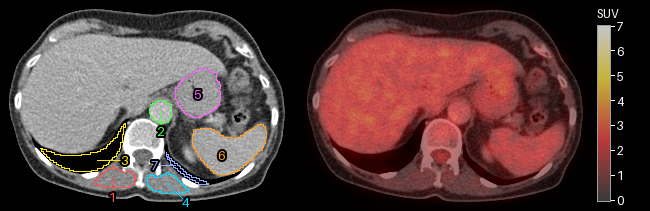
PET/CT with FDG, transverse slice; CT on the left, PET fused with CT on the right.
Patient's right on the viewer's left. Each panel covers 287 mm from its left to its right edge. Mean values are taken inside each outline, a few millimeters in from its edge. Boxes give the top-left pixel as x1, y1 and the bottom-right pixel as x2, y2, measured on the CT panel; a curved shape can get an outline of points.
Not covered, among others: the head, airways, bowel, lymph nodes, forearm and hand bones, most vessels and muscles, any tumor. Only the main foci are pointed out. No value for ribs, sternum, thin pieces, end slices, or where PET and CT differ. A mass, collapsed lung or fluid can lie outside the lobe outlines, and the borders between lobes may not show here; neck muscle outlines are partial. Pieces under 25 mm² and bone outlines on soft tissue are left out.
Lower chest and upper abdomen.
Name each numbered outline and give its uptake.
1: right deep back muscles, SUVmean 0.9
2: aorta, SUVmean 2.3, similar to the liver
3: right lower lobe, SUVmean 0.6, well below the liver
4: left deep back muscles, SUVmean 0.8
5: stomach, SUVmean 2.3, similar to the liver
6: spleen, SUVmean 2.1, below the liver
7: left lower lobe
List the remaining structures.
Left kidney: x1=184 y1=146 x2=194 y2=160
Liver: x1=21 y1=34 x2=225 y2=151; SUVmean 2.5
Pancreas: x1=215 y1=114 x2=223 y2=125
Inferior vena cava: x1=118 y1=100 x2=128 y2=107
Portal and splenic vein: x1=207 y1=117 x2=216 y2=122
Vertebrae (parts of two levels): x1=123 y1=118 x2=162 y2=174 and x1=137 y1=172 x2=142 y2=185; SUVmean 1.9
Right ribs: x1=27 y1=55 x2=39 y2=65 and x1=15 y1=92 x2=20 y2=107 and x1=35 y1=148 x2=49 y2=164 and x1=81 y1=172 x2=97 y2=177
Left ribs: x1=238 y1=48 x2=249 y2=56 and x1=260 y1=75 x2=268 y2=87 and x1=272 y1=108 x2=277 y2=123 and x1=152 y1=160 x2=163 y2=177 and x1=237 y1=163 x2=253 y2=177 and x1=183 y1=178 x2=199 y2=187